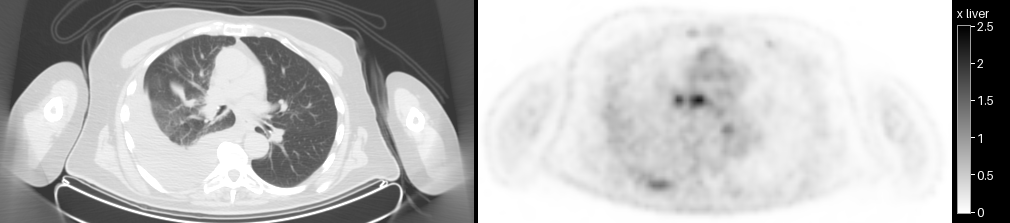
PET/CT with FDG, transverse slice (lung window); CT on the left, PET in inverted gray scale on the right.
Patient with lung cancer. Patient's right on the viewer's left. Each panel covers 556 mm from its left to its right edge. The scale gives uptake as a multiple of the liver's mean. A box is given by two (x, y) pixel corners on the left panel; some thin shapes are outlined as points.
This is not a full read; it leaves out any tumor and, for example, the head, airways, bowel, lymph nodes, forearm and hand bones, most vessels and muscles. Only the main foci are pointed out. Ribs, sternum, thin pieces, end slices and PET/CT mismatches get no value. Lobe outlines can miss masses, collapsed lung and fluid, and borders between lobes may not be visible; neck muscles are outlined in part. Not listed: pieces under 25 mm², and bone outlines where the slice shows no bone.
The slice passes through the chest.
The left lower lobe is at (251, 129)-(335, 186) and (255, 124)-(272, 137), mean uptake 0.2 times the liver's. Right lower lobe: (217, 114)-(233, 126) and (191, 120)-(204, 132). The left upper lobe is at (241, 36)-(337, 134), mean uptake 0.2 times the liver's. The right upper lobe is at (146, 34)-(234, 107) and (173, 122)-(195, 137) and (177, 110)-(194, 116), mean uptake 0.3 times the liver's. Aorta (217, 49)-(245, 77) and (244, 132)-(268, 158): mean uptake 0.7 times the liver's. The pulmonary artery is at (209, 67)-(262, 106), mean uptake 0.6 times the liver's outside the focus. Left deep back muscles at (237, 188)-(265, 201). Right deep back muscles, (198, 188)-(229, 201), mean uptake 0.4 times the liver's. Left humerus (407, 108)-(423, 131): mean uptake 0.2 times the liver's. Right humerus, (44, 97)-(62, 121), mean uptake 0.3 times the liver's. Left scapula: (318, 182)-(328, 191). Sternum at (224, 24)-(246, 35). The vertebrae (parts of two levels) are at (222, 144)-(244, 156) and outline (224, 147) (226, 149) (222, 155) (233, 154) (245, 159) (245, 175) (261, 189) (260, 193) (244, 185) (222, 185) (208, 192) (204, 190) (221, 173) (219, 151) and (231, 189)-(235, 200). The right ribs are at (145, 48)-(162, 65) and (127, 81)-(135, 95) and (121, 105)-(127, 122) and (125, 133)-(133, 151) and (137, 166)-(166, 192) and (208, 167)-(219, 179). Left ribs at (286, 43)-(301, 54) and (319, 68)-(332, 83) and (335, 98)-(343, 113) and (336, 125)-(343, 143) and (323, 154)-(334, 172) and outline (249, 167) (256, 176) (268, 185) (283, 189) (305, 187) (290, 194) (270, 192) (248, 174).
There is a focus of increased uptake in the pulmonary artery (peak uptake 2.3 times the liver's mean), at (217, 98)-(223, 101). A focus of increased uptake lies in the chest, right of the midline, next to the right upper lobe, at (197, 96)-(204, 103); peak uptake 1.8 times the liver's mean.